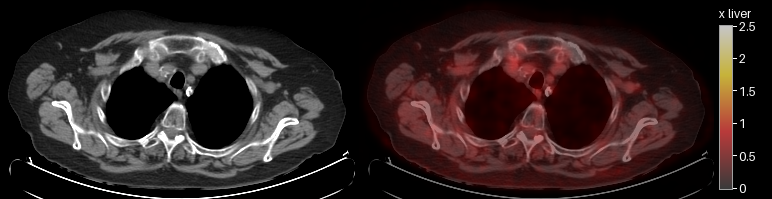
FDG PET/CT, transverse slice; left: CT; right: fused PET/CT.
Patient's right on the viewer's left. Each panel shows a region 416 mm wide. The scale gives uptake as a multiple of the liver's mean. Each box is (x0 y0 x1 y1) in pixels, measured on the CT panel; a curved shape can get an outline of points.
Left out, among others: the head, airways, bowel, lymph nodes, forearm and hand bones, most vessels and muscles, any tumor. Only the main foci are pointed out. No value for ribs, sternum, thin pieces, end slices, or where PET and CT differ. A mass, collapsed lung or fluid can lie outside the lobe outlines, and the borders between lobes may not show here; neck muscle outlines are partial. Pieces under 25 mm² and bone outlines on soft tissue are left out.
Thoracic level.
The left lower lobe is at (195 130 238 147). The left upper lobe is at (187 66 252 134), mean uptake 0.2 times the liver's. The right upper lobe is at (108 69 172 138), mean uptake 0.2 times the liver's. The left deep back muscles are at (173 146 192 161), mean uptake 0.4 times the liver's. Right deep back muscles (140 144 165 161): mean uptake 0.3 times the liver's. The left clavicle is at (197 51 205 60). Left scapula: outline 286,117 293,117 298,121 282,128 269,160 264,159 268,148 265,144 251,145 237,152 254,141 268,137 278,122. Right scapula at outline 61,100 70,104 78,125 86,130 97,131 104,142 94,134 79,133 80,146 75,148 74,133 67,113 52,103. Sternum: (154 36 205 52). Vertebrae (parts of two levels) (162 106 184 129) and (144 132 165 147) and (176 135 183 139) and (161 138 182 160) and (184 144 193 152): mean uptake 0.3 times the liver's. Right ribs: (121 52 140 72) and (101 87 109 100) and (98 108 104 122) and (135 130 156 145) and (108 135 131 146). The left ribs are at (215 53 226 63) and (246 79 255 93) and (251 106 258 122) and outline 187,137 195,144 211,150 233,147 224,155 213,156 194,150.